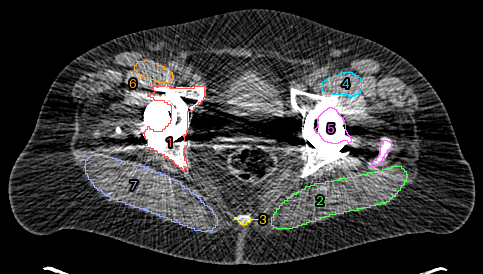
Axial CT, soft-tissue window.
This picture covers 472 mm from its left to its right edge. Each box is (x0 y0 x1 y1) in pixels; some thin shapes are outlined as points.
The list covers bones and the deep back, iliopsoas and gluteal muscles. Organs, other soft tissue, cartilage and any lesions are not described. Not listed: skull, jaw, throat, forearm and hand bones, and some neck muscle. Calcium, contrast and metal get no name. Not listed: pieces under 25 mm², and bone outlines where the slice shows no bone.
Pelvis.
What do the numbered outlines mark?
1: right pelvic bone
2: left gluteus maximus
3: coccyx or lowest sacrum
4: left iliopsoas muscle
5: left femur
6: right iliopsoas muscle
7: right gluteus maximus
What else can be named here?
Left pelvic bone: (290 88 344 177)
Right femur: (144 97 176 134)